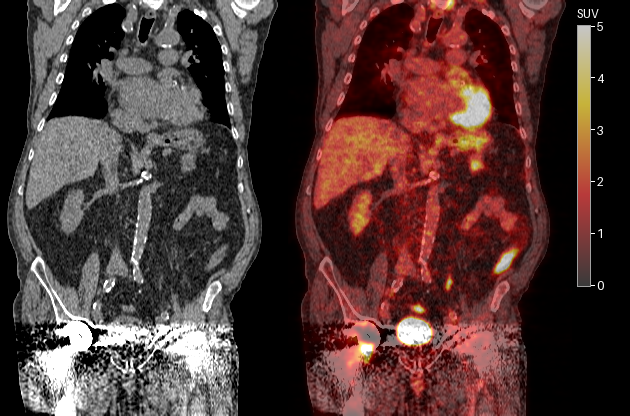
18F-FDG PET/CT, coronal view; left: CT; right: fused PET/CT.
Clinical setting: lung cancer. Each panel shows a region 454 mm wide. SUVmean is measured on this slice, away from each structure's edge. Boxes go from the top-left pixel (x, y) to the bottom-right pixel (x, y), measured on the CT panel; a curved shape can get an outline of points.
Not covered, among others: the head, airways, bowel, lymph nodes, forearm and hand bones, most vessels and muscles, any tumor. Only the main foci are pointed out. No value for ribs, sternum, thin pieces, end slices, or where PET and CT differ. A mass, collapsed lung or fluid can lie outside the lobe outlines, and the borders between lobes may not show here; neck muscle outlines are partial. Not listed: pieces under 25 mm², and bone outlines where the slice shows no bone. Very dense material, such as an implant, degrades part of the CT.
The plane lies in the middle of the trunk.
The urinary bladder is at (109, 317) to (143, 346), peak above SUV 5, the top of the scale. Right kidney (59, 189) to (83, 233): SUVmean 2.5, similar to the liver. Liver, (26, 116) to (109, 209), SUVmean 2.2. The left lower lobe is at (224, 124) to (229, 126). The right lower lobe is at (48, 71) to (106, 119), SUVmean 0.4, well below the liver. The right middle lobe is at (65, 60) to (105, 98), SUVmean 0.8, well below the liver. Left upper lobe, (177, 9) to (229, 123), SUVmean 0.7, well below the liver. The right upper lobe is at (69, 4) to (124, 63), SUVmean 0.6, well below the liver. Pancreas: (181, 156) to (194, 171). Stomach, (153, 129) to (204, 151), SUVmean 2.9, above the liver. Myocardium, (164, 82) to (202, 126), above SUV 5, the top of the scale. The left atrium is at (120, 77) to (172, 117), SUVmean 1.8, below the liver. Right atrium (115, 109) to (138, 125): SUVmean 1.5, below the liver. Left ventricle, (163, 92) to (189, 119), SUVmean 4.3, above the liver. The aorta is at (132, 186) to (150, 261) and (155, 32) to (179, 46), SUVmean 1.8, below the liver. Left common iliac artery, (133, 260) to (142, 282), SUVmean 1.7, below the liver. Left iliac artery at (161, 311) to (168, 319). Right iliac artery (104, 277) to (114, 291) and (93, 302) to (99, 310): SUVmean 1.4, below the liver. Left external iliac vein: (155, 315) to (166, 325). The left common iliac vein is at (118, 266) to (126, 274). Right common iliac vein (106, 264) to (119, 274): SUVmean 1.9, similar to the liver. The right iliac vein is at (93, 309) to (103, 321), SUVmean 1.4, below the liver. The inferior vena cava is at (99, 129) to (121, 194) and outline (112, 112) (117, 120) (121, 120) (131, 126) (138, 122) (132, 132) (122, 132) (117, 126) (113, 125) (110, 117) and (109, 245) to (123, 263), SUVmean 1.9, similar to the liver. Portal and splenic vein at (180, 156) to (190, 160). Pulmonary artery, (117, 58) to (150, 72) and (158, 51) to (176, 65), SUVmean 1.6, below the liver. Right gluteus medius, (23, 274) to (41, 321), SUVmean 0.8. Left gluteus minimus: (212, 298) to (217, 308). The right gluteus minimus is at (40, 285) to (51, 321), SUVmean 0.8. Left iliopsoas (172, 285) to (206, 325): SUVmean 0.8. Right iliopsoas, (47, 255) to (98, 316), SUVmean 0.8. Left hip bone, outline (162, 326) (179, 326) (180, 328) (184, 326) (189, 328) (187, 330) (188, 336) (177, 345) (177, 349) (156, 348) (149, 359) (132, 372) (131, 362) (138, 362) (147, 355) (148, 345) (153, 335), SUVmean 1.2. The left ilium is at (203, 281) to (220, 310), SUVmean 1.2. Right hip bone, outline (36, 257) (39, 257) (44, 262) (46, 278) (51, 288) (56, 292) (59, 301) (71, 315) (91, 322) (93, 340) (99, 341) (103, 339) (103, 344) (98, 344) (97, 346) (90, 344) (86, 349) (75, 349) (73, 347) (79, 342) (78, 339) (70, 334) (57, 331) (57, 328) (62, 326) (57, 323) (52, 300) (40, 279) (31, 271) (31, 264), SUVmean 1.1. Right pubic body (112, 360) to (127, 372): SUVmean 1.4. Right femur, (68, 322) to (92, 349) and (54, 390) to (72, 415), SUVmean 0.5 outside the focus. The left humerus is at (234, 0) to (259, 10), SUVmean 0.5. The left scapula is at (231, 0) to (246, 18), SUVmean 0.9. Right scapula, (54, 0) to (70, 14), SUVmean 0.9. Vertebra: (143, 0) to (162, 5). Right ribs at (103, 0) to (114, 3) and (82, 9) to (89, 16) and (71, 21) to (77, 29) and (66, 36) to (72, 44) and (60, 54) to (66, 61) and (56, 73) to (62, 83) and (49, 94) to (56, 104) and (38, 120) to (44, 130) and (28, 150) to (32, 158) and (18, 186) to (22, 194). The left ribs are at (194, 11) to (206, 18) and (214, 26) to (220, 35) and (221, 45) to (226, 53) and (223, 62) to (227, 70) and (226, 82) to (229, 91) and (228, 103) to (232, 115) and (231, 127) to (237, 138) and (238, 157) to (241, 166).
A focus of increased uptake lies at the edge of the right femur, at (72, 345) to (83, 357); peak above SUV 5, the top of the scale. A focus of increased uptake lies in the lower neck or upper chest, near the midline, next to the spine, at (159, 0) to (165, 8); peak SUV 4.6 in this picture. A focus of increased uptake lies in the pancreas, at (184, 163) to (189, 168); peak SUV 4.6 in this picture. A focus of increased uptake lies in the chest, left of the midline, at (173, 73) to (176, 76); peak SUV 3.0 in this picture. At the edge of a vertebra, degenerative change or muscle can take up FDG; infection, inflammation or a tumor can look the same.
Further areas of uptake in the abdomen or pelvis: (207, 251) to (225, 273) and (127, 307) to (133, 310); highest among them: peak above SUV 5, the top of the scale.